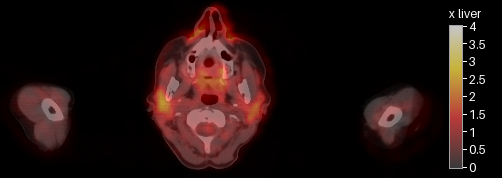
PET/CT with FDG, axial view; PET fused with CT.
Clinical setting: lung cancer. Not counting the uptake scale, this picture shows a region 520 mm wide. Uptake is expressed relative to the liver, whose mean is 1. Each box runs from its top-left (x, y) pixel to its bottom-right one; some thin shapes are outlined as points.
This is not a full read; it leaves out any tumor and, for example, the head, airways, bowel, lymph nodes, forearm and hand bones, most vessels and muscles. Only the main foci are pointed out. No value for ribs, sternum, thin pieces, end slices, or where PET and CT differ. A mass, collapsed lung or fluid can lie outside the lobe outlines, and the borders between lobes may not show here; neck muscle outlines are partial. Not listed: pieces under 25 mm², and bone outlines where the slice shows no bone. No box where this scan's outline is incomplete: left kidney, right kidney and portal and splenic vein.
Level of the upper cervical spine.
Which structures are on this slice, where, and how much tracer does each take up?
Structures:
- Left humerus: (379, 105) to (402, 126); mean uptake 0.6 times the liver's
- Right humerus: (41, 98) to (61, 119); mean uptake 0.3 times the liver's
- Cervical vertebrae (parts of two levels): (187, 110) to (200, 127) and (213, 110) to (224, 126) and (200, 111) to (212, 121) and (230, 115) to (237, 120) and (199, 137) to (211, 152)
A focus of increased uptake lies at the level of the upper neck, far right of the midline, at (155, 87) to (173, 117); peak uptake 2.5 times the liver's mean. There is a focus of increased uptake at the level of the upper neck, over 4 cm in front of the spine, near the midline (peak uptake 2.1 times the liver's mean), at (187, 22) to (207, 40). There is a focus of increased uptake at the level of the upper neck, near the midline, in front of the spine (peak uptake 2.1 times the liver's mean), at (193, 66) to (227, 100). There is a focus of increased uptake at the level of the upper neck, over 4 cm in front of the spine (peak uptake 2.0 times the liver's mean), at (221, 24) to (236, 41). There is a focus of increased uptake at the level of the upper neck, far left of the midline (peak uptake 2.0 times the liver's mean), at (241, 95) to (262, 122).